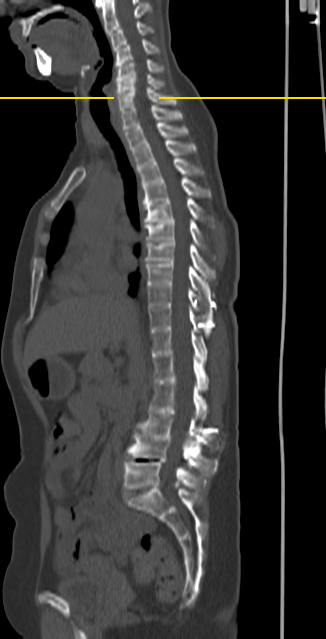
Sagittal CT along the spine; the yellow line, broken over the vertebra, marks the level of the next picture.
The slice is at C7.
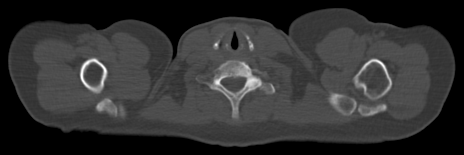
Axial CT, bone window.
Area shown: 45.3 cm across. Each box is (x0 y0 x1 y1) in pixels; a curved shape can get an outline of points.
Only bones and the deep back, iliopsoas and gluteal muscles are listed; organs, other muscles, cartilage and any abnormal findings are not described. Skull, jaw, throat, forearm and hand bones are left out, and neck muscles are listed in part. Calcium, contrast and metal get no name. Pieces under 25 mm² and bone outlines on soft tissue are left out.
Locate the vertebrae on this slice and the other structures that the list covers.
[{"structure": "C7 vertebra", "location": "outline 229,60 244,62 252,71 267,74 266,78 260,77 260,86 246,92 238,102 238,118 232,115 231,101 222,92 197,79 198,76 213,77 214,71"}, {"structure": "part of T1", "location": "(262 83 274 93)"}, {"structure": "left clavicle", "location": "(327 93 356 114)"}, {"structure": "right clavicle", "location": "(119 107 124 114)"}, {"structure": "left humerus", "location": "(353 58 391 101)"}, {"structure": "right humerus", "location": "(80 57 107 94)"}, {"structure": "left scapula", "location": "(357 99 386 115)"}, {"structure": "right scapula", "location": "(96 98 117 114)"}, {"structure": "left deep back muscles (part)", "location": "(242 96 268 119)"}, {"structure": "right deep back muscles (part)", "location": "(198 94 227 116)"}]